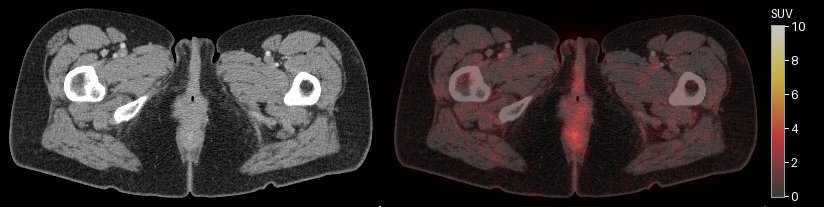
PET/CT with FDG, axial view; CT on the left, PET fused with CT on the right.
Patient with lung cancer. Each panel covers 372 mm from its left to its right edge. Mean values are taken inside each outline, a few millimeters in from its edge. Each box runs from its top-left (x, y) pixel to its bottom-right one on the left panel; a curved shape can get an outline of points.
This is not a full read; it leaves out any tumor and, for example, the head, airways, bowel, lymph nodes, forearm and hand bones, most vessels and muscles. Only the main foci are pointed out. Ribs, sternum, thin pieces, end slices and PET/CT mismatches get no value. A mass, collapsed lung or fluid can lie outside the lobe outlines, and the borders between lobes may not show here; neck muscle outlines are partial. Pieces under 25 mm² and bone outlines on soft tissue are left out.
Pelvis.
| Structure | Location | Uptake |
|---|---|---|
| left gluteus maximus | (248, 118) to (335, 171) | mean SUV 0.6 |
| right gluteus maximus | (47, 111) to (135, 167) | mean SUV 0.6 |
| right ischiopubic ramus and ischium | (114, 97) to (146, 122) | - |
| left femur | (284, 71) to (320, 105) | mean SUV 0.7 |
| right femur | (64, 65) to (104, 101) | mean SUV 0.8 |